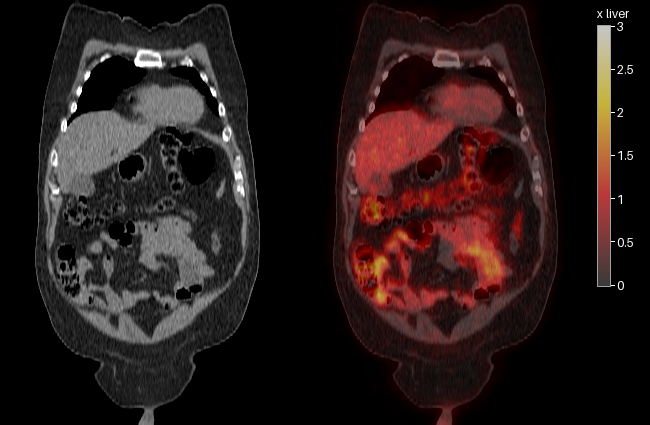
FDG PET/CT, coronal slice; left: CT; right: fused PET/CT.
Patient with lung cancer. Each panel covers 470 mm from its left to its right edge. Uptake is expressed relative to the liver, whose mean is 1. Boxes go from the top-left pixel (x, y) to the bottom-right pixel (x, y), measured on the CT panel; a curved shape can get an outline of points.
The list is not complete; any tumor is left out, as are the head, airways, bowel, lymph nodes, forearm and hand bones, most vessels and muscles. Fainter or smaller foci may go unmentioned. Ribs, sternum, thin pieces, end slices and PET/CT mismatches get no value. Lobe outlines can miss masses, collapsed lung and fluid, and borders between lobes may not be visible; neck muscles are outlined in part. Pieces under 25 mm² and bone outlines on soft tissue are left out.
The plane lies in the front part of the trunk.
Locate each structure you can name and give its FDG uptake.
The gallbladder is at (71, 175) to (94, 196), mean uptake 0.6 times the liver's. Liver, (57, 109) to (154, 193), mean uptake on this slice 0.9 times the whole liver's mean. Right middle lobe, outline (124, 78) (137, 78) (137, 80) (134, 80) (133, 83) (127, 83) (126, 86) (121, 86) (109, 108) (106, 105) (105, 108) (86, 108) (85, 111) (78, 111) (73, 118) (78, 108) (83, 87) (112, 84) (113, 81) (123, 81), mean uptake 0.2 times the liver's. The left upper lobe is at outline (173, 69) (194, 69) (200, 80) (206, 84) (207, 90) (210, 91) (210, 96) (215, 100) (217, 111) (214, 111) (208, 105) (206, 94) (198, 90) (198, 87) (192, 83) (189, 77) (184, 77) (183, 74) (174, 74). Right upper lobe, (84, 59) to (143, 86), mean uptake 0.2 times the liver's. Stomach, (117, 153) to (146, 180), mean uptake 0.3 times the liver's. The myocardium is at (169, 87) to (203, 124). Left ventricle, (176, 94) to (198, 118), mean uptake 0.6 times the liver's. Right ventricle, (135, 84) to (177, 124), mean uptake 0.6 times the liver's. The sternum is at (135, 50) to (161, 68). Right ribs at (101, 56) to (108, 61) and (85, 72) to (89, 80) and (77, 87) to (81, 96) and (71, 103) to (76, 111) and (61, 119) to (66, 130) and (51, 150) to (56, 165). The left ribs are at (200, 75) to (207, 80) and (211, 87) to (215, 96) and (219, 103) to (224, 115) and (223, 128) to (230, 136).